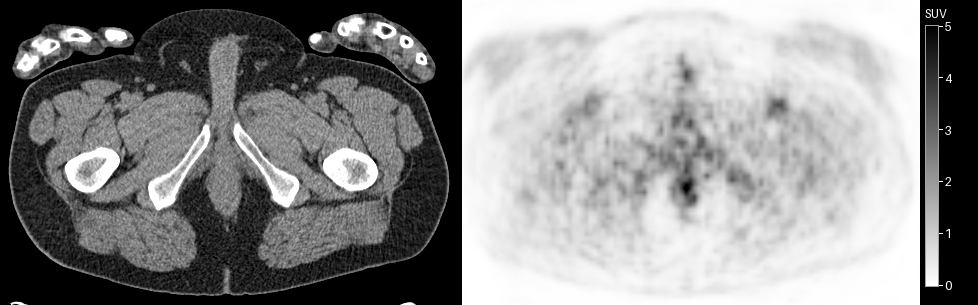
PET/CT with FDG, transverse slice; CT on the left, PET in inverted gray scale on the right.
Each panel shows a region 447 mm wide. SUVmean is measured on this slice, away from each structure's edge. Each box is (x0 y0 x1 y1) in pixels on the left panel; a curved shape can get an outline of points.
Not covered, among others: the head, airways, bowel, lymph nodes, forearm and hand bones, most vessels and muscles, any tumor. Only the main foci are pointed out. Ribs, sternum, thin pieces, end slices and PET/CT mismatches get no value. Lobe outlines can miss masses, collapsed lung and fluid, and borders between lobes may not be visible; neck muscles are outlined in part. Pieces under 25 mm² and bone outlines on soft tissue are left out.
The slice passes through the pelvis.
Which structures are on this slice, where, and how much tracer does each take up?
Structures:
- Left gluteus maximus: (264 204 384 264); SUVmean 0.7
- Right gluteus maximus: (72 207 193 267); SUVmean 0.7
- Left iliopsoas: (331 124 347 146)
- Right iliopsoas: (92 116 116 144); SUVmean 1.6
- Left inferior pubic (ischiopubic) ramus and ischium: outline 234,124 239,124 275,168 296,177 297,190 288,206 272,198 268,182 237,143 232,132; SUVmean 2.1
- Right inferior pubic (ischiopubic) ramus and ischium: outline 204,125 208,125 210,130 207,144 188,168 173,203 157,209 149,193 149,184 170,173 180,163; SUVmean 1.8
- Left femur: (323 148 377 190); SUVmean 1.4
- Right femur: (65 147 119 192); SUVmean 1.2
Further areas of uptake in the abdomen or pelvis: (220 180 229 194); peak above SUV 5, the top of the scale.